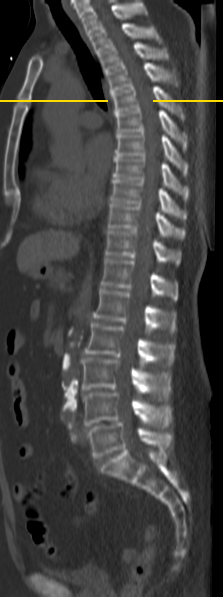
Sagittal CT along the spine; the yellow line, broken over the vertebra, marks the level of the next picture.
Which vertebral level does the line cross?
The slice is at T5.
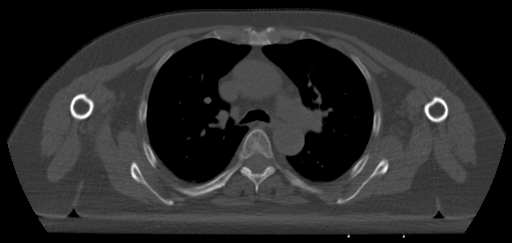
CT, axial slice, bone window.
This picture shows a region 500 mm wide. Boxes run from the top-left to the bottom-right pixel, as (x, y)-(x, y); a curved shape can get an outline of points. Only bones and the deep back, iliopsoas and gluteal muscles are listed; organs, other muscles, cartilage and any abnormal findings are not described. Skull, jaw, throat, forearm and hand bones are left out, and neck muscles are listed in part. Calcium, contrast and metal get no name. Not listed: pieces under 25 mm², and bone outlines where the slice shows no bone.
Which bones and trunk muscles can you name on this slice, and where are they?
Structures:
- T5: (241, 129)-(273, 157) and (241, 167)-(274, 189)
- Left rib 2: (301, 32)-(319, 40)
- Left rib 3: (352, 57)-(370, 80)
- Left rib 4: (372, 112)-(379, 136)
- Left rib 5: (349, 155)-(368, 179)
- Left rib 6: (283, 171)-(316, 191)
- Right rib 2: (204, 32)-(216, 37)
- Right rib 3: (155, 52)-(171, 71)
- Right rib 4: (140, 101)-(146, 123)
- Right rib 5: (143, 143)-(156, 166)
- Right rib 6: outline (240, 158) (239, 167) (223, 185) (196, 196) (178, 189) (203, 186) (232, 168)
- Sternum: (247, 28)-(273, 44)
- Left humerus: (424, 96)-(448, 122)
- Right humerus: (70, 93)-(93, 120)
- Left scapula: outline (382, 158) (386, 158) (388, 161) (384, 173) (372, 178) (349, 200) (338, 202) (338, 199) (350, 196) (369, 177)
- Right scapula: outline (133, 161) (137, 164) (148, 185) (162, 198) (171, 200) (172, 203) (165, 203) (133, 178) (130, 170)
- Left paraspinal muscles: (261, 177)-(291, 197)
- Right paraspinal muscles: (226, 178)-(253, 197)